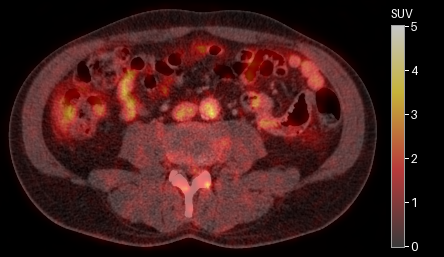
PET/CT with FDG, axial view; fused image.
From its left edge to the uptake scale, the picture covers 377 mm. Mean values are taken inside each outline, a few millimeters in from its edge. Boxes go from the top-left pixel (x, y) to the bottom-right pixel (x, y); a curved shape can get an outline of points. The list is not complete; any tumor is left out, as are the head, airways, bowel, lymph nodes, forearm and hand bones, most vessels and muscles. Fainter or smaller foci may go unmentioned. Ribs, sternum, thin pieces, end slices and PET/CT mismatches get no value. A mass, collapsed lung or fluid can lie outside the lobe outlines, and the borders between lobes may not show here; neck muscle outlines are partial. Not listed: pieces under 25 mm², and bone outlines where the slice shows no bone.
The slice passes through the abdomen.
The aorta is at (199, 98) to (219, 118), SUVmean about 2.6. The inferior vena cava is at (173, 103) to (196, 120), SUVmean about 2.4. The left deep back muscles are at (196, 181) to (266, 229), SUVmean about 0.8. The right deep back muscles are at (113, 179) to (182, 228), SUVmean about 0.7. Left psoas, (220, 121) to (261, 169), SUVmean about 0.9. Right psoas (122, 123) to (164, 168): SUVmean about 0.9. The vertebrae (parts of two levels) are at (170, 170) to (176, 180) and (202, 170) to (210, 186) and outline (176, 175) (186, 179) (190, 189) (197, 176) (202, 176) (206, 181) (206, 186) (200, 186) (190, 195) (192, 204) (190, 215) (185, 214) (187, 196) (179, 186) (173, 185) (173, 178).